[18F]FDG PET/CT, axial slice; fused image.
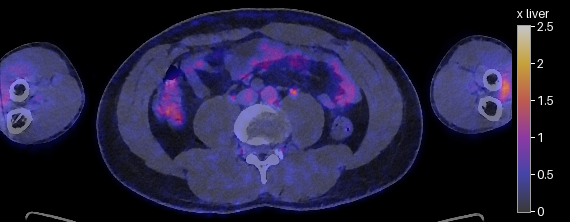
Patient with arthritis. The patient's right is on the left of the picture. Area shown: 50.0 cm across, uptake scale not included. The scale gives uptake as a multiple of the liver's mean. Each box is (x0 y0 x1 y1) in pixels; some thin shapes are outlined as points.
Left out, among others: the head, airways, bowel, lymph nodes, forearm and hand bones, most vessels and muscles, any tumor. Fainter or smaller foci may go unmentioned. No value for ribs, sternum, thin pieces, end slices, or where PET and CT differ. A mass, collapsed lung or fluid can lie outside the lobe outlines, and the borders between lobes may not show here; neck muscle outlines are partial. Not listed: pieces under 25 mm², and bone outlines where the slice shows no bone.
The slice passes through the abdomen.
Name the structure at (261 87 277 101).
Aorta.
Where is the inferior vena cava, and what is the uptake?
At (236 88 257 103); mean uptake 0.7 times the liver's.
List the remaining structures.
Right deep back muscles: (192 160 259 201); mean uptake 0.2 times the liver's
Left psoas: (284 94 320 145); mean uptake 0.2 times the liver's
Left deep back muscles: (269 155 334 198); mean uptake 0.3 times the liver's
Vertebrae (parts of two levels): (241 110 251 118) and (235 120 241 136) and (275 150 283 158) and outline 250,154 257,157 259,162 264,162 274,154 280,162 266,170 264,184 262,184 258,168 245,162
Right psoas: (195 97 236 147); mean uptake 0.2 times the liver's